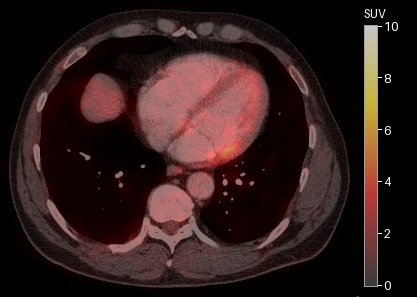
PET/CT with FDG, transverse slice; fused image.
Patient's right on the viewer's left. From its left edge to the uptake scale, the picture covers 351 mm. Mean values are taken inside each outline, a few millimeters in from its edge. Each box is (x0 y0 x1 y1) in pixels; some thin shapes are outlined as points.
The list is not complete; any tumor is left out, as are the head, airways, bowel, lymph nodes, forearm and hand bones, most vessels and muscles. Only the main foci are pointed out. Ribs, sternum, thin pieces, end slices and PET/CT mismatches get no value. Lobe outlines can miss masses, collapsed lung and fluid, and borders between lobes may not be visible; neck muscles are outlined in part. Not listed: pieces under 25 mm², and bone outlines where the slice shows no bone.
Lower chest and upper abdomen.
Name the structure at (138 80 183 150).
Right atrium, SUVmean 1.4.
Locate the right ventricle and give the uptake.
At (156 51 243 116); SUVmean 1.9.
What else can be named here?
Liver: (82 74 121 121); SUVmean 2.0
Left deep back muscles: (176 240 235 273); SUVmean 0.7
Vertebrae (parts of two levels): (150 186 191 221) and (180 225 189 230) and (150 226 160 231) and outline 150,231 170,236 187,231 191,233 180,239 171,250 164,240 153,238 149,233
Left upper lobe: outline 241,43 262,46 271,52 291,77 302,97 308,142 298,141 288,134 275,134 256,141 269,125 272,89 258,55 241,47; SUVmean 0.4
Left lower lobe: (201 135 306 242); SUVmean 0.5
Right lower lobe: (41 89 165 242); SUVmean 0.4
Right deep back muscles: (101 242 166 271); SUVmean 0.7
Left atrium: (175 131 211 161); SUVmean 1.8
Aorta: (187 172 214 197); SUVmean 1.7
Left ribs: (289 66 308 93) and (309 125 315 147) and (299 168 308 191) and (189 217 216 245) and (259 219 288 247)
Myocardium: outline 242,66 257,69 266,78 271,94 268,116 255,141 243,153 229,159 215,159 212,154 235,145 255,122 263,96 258,80 251,74 238,77 208,110 195,118 188,130 186,114 196,98 218,78; SUVmean 2.1
Right middle lobe: outline 150,35 168,38 168,44 145,53 122,51 112,63 115,71 93,71 83,87 67,91 51,101 47,99 65,71 102,41; SUVmean 0.4
Right ribs: (64 48 84 67) and (38 92 46 110) and (33 145 40 170) and (47 200 74 238) and outline 146,218 150,224 146,234 134,247 124,251 113,251 109,247 110,245 124,245 134,240 140,234
Left ventricle: (189 75 262 153); SUVmean 2.3